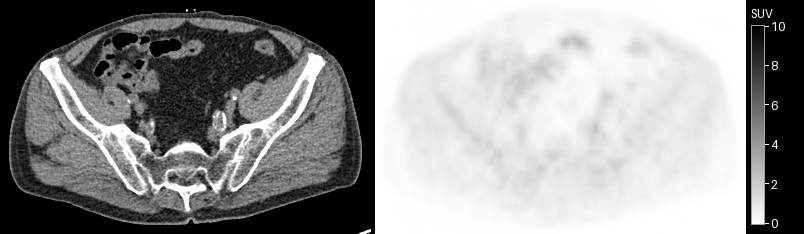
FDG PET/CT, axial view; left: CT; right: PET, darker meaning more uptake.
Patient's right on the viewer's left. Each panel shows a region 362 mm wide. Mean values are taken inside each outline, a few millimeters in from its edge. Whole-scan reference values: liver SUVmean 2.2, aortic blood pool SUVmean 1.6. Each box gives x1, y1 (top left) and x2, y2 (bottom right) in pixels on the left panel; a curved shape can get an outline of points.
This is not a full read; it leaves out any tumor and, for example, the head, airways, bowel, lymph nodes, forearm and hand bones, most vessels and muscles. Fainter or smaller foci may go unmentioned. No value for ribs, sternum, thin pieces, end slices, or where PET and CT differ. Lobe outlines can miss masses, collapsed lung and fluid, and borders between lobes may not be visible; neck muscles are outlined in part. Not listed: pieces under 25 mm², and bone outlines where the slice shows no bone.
Pelvis.
Left iliac artery: x1=231 y1=90 x2=239 y2=99. The right iliac artery is at x1=127 y1=94 x2=137 y2=102. Left iliac vein at x1=224 y1=99 x2=236 y2=113. The right iliac vein is at x1=134 y1=102 x2=143 y2=113. Left deep back muscles, x1=194 y1=193 x2=217 y2=209, SUVmean about 0.7. The right deep back muscles are at x1=154 y1=190 x2=180 y2=209, SUVmean about 0.8. Left gluteus maximus outline 326,160 331,160 333,169 325,178 278,190 245,204 234,201 264,174 296,170: SUVmean about 0.6. Right gluteus maximus, outline 34,157 58,167 105,177 133,194 140,207 129,209 44,181 30,166, SUVmean about 0.6. The left gluteus medius is at outline 334,82 339,86 342,115 340,138 333,149 263,169 264,157 314,118, SUVmean about 0.9. Right gluteus medius, x1=26 y1=96 x2=106 y2=172, SUVmean about 0.8. The left gluteus minimus is at outline 320,70 327,70 330,81 319,105 302,124 283,135 308,102, SUVmean about 0.8. Right gluteus minimus, outline 43,80 63,112 85,136 63,129 50,113 41,96, SUVmean about 0.9. Left iliopsoas x1=238 y1=57 x2=307 y2=121: SUVmean about 0.7. Right iliopsoas x1=67 y1=74 x2=128 y2=124: SUVmean about 0.9. The left ilium is at outline 309,54 319,56 323,65 314,77 303,109 270,143 242,186 231,190 229,180 234,172 238,146 244,138 241,126 267,119 283,104 306,70, SUVmean about 1.1. Right ilium, outline 52,57 56,57 60,72 89,114 104,125 122,126 120,136 142,179 142,193 126,186 98,143 64,112 54,86 40,69 41,62, SUVmean about 1.3. Sacrum x1=121 y1=128 x2=243 y2=206: SUVmean about 1.2.